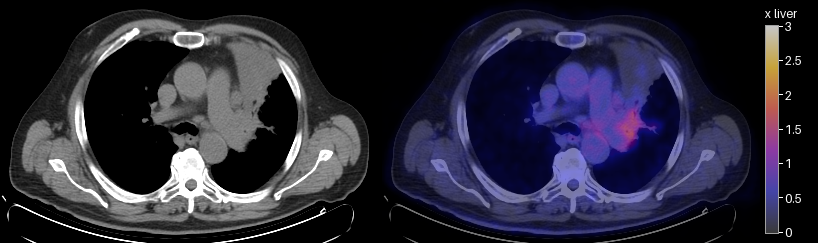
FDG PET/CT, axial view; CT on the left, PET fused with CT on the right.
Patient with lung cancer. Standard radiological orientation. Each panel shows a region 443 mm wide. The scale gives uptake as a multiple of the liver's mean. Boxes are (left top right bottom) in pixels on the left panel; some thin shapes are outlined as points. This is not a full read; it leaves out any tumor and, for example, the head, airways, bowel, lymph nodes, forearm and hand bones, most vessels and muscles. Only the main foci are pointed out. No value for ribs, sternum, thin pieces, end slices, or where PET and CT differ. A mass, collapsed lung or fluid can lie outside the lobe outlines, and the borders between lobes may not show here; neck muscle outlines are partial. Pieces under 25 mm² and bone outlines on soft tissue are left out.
Thoracic level.
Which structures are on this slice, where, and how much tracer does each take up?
The left lower lobe is at (212 149 283 192), mean uptake 0.3 times the liver's. Right lower lobe, (108 143 177 193), mean uptake 0.2 times the liver's. Left upper lobe, (252 75 296 159), mean uptake 0.2 times the liver's. The right upper lobe is at (84 42 187 173), mean uptake 0.2 times the liver's. The aorta is at (174 64 205 97) and (199 133 227 164), mean uptake 0.7 times the liver's. Pulmonary artery, (207 73 242 145), mean uptake 0.7 times the liver's. Left deep back muscles (195 198 221 213): mean uptake 0.3 times the liver's. Right deep back muscles (157 197 186 214): mean uptake 0.3 times the liver's. Left scapula: outline 324,149 330,151 331,155 327,159 319,161 310,173 297,183 285,189 279,197 276,198 275,194 277,192 296,182 306,175 314,167 320,152. Right scapula at outline 54,159 61,160 71,179 81,187 94,191 106,206 92,193 74,184 63,171 55,170 49,161. The sternum is at (174 32 204 47). Vertebrae (parts of two levels) at (190 150 198 156) and outline 188,150 201,160 201,182 219,201 215,202 202,194 192,197 177,194 162,201 161,197 179,184 179,173 174,162 179,161 and (188 197 192 211). The right ribs are at (98 41 121 63) and (76 106 86 145) and outline 172,168 176,173 176,182 159,198 142,201 123,201 116,198 92,171 96,170 124,192 146,195 157,191 171,178. Left ribs: (280 63 298 98) and (285 134 300 170) and outline 205,171 213,182 228,192 250,194 266,190 266,194 256,201 226,200 205,183.
A focus of increased uptake lies in the chest, left of the midline, next to the pulmonary artery, at (242 112 254 139); peak uptake 1.6 times the liver's mean.